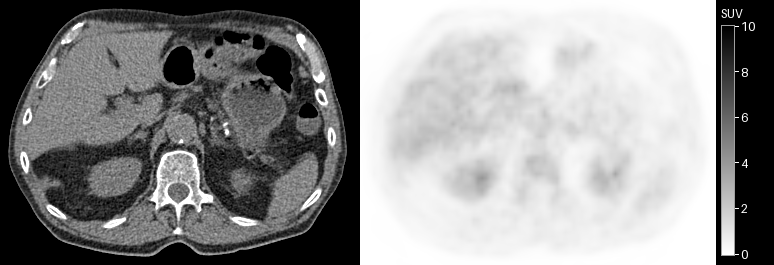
18F-FDG PET/CT, axial slice; left: CT; right: PET, darker meaning more uptake.
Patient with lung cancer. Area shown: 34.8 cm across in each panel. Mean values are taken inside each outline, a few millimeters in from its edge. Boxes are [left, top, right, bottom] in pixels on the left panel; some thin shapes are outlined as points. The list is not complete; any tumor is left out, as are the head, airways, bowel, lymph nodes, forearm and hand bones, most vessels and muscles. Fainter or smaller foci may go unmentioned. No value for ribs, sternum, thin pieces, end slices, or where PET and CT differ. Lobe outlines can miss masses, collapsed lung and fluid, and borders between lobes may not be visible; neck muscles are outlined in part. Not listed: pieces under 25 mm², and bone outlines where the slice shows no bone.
The slice passes through the abdomen.
The left adrenal gland is at [209, 124, 226, 146]. Right adrenal gland at [129, 130, 148, 140]. Left kidney: [230, 169, 252, 191]. The right kidney is at [89, 156, 142, 197], SUVmean 2.5, above the liver. Liver, [27, 32, 171, 158], SUVmean 1.8. The spleen is at [267, 155, 317, 215], SUVmean 1.2, below the liver. Stomach, [161, 42, 285, 148], SUVmean 0.8, below the liver. The aorta is at [167, 113, 195, 141], SUVmean 1.7, similar to the liver. Inferior vena cava: [143, 116, 157, 126]. Portal and splenic vein: [118, 98, 137, 111]. Left deep back muscles [184, 209, 246, 241]: SUVmean 0.6. Right deep back muscles, [106, 209, 172, 240], SUVmean 0.7. Vertebra [147, 150, 212, 218] and [173, 227, 180, 232]: SUVmean 1.9. The right ribs are at [36, 75, 48, 86] and [24, 109, 31, 123] and [21, 152, 28, 171] and [46, 204, 65, 217] and [103, 218, 125, 226]. The left ribs are at [315, 89, 326, 104] and [329, 127, 334, 144] and [301, 189, 320, 209] and [232, 218, 257, 225].